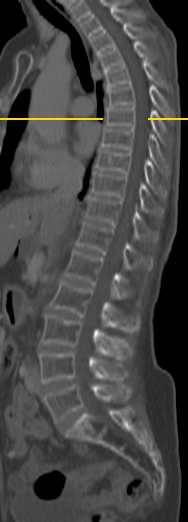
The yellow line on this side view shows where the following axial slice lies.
Level: T7.
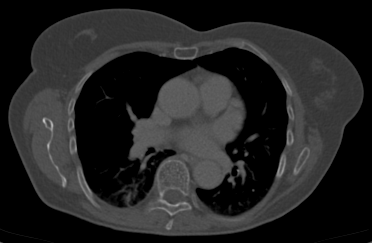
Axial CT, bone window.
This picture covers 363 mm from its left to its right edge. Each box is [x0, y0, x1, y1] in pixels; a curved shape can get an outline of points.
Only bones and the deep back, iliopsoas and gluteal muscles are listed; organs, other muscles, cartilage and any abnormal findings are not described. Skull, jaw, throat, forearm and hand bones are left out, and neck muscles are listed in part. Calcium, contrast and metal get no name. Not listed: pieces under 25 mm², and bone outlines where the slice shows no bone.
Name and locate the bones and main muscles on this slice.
Anatomy:
- Part of T6: [166, 219, 171, 229]
- T7 vertebra: [145, 159, 191, 215]
- Left 3rd rib: [249, 45, 267, 61]
- Left 4th rib: [282, 79, 291, 95]
- Left 5th rib: [288, 107, 293, 120]
- Left 6th rib: [286, 130, 293, 144]
- Left 7th rib: [277, 154, 285, 177]
- Left 8th rib: [190, 193, 196, 204]
- Right 3rd rib: [75, 73, 90, 92]
- Right 4th rib: [68, 99, 74, 113]
- Right 5th rib: [68, 119, 73, 130]
- Right 6th rib: [69, 138, 76, 153]
- Right 7th rib: [77, 168, 99, 206]
- Sternum: [174, 47, 197, 58]
- Left scapula: [294, 148, 309, 173]
- Right scapula: [42, 118, 66, 186]
- Left deep back muscles: [175, 213, 208, 227]
- Right deep back muscles: [139, 211, 165, 226]